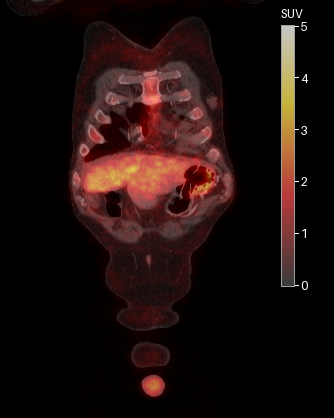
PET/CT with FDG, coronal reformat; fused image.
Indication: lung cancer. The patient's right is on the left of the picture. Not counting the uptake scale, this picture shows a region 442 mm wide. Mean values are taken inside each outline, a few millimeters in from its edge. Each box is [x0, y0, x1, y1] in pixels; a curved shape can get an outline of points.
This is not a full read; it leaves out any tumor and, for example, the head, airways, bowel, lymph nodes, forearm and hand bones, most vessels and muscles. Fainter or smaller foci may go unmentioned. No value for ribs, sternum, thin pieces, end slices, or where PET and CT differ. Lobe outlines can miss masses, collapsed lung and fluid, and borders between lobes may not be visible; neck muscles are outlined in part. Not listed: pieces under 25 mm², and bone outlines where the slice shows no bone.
The plane lies in the front part of the trunk.
Gallbladder: [89, 193, 97, 205]. Liver, [82, 154, 190, 207], SUVmean about 2.3. Right middle lobe: outline 111,124 123,137 127,145 119,144 121,147 118,149 106,151 86,159 85,157 98,144 112,143 111,140 104,136 101,130 101,127 110,126 and [128, 109, 146, 133] and [112, 112, 125, 125]. Right upper lobe: [134, 104, 144, 110]. The stomach is at [165, 162, 217, 213], SUVmean about 1.3. The sternum is at [141, 71, 160, 103]. Right ribs: [106, 92, 114, 103] and [95, 109, 108, 121] and [88, 124, 102, 142] and [79, 144, 88, 155] and [73, 172, 78, 183]. The left ribs are at [176, 70, 180, 76] and [187, 94, 190, 99] and [195, 107, 202, 118] and [202, 126, 210, 138] and [212, 148, 218, 155].